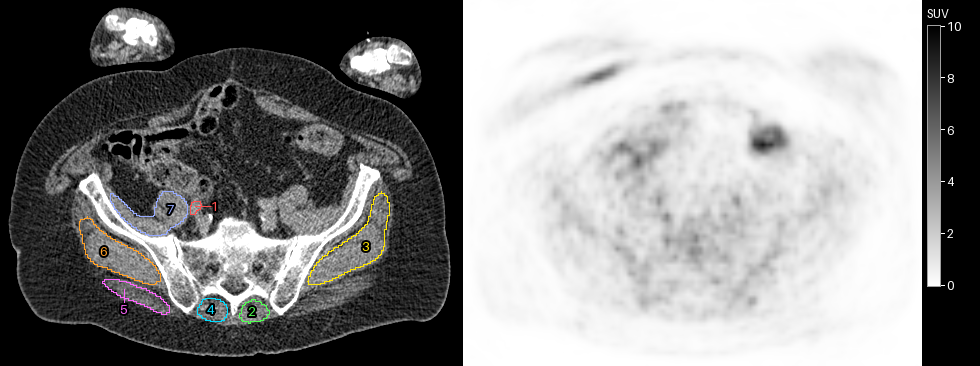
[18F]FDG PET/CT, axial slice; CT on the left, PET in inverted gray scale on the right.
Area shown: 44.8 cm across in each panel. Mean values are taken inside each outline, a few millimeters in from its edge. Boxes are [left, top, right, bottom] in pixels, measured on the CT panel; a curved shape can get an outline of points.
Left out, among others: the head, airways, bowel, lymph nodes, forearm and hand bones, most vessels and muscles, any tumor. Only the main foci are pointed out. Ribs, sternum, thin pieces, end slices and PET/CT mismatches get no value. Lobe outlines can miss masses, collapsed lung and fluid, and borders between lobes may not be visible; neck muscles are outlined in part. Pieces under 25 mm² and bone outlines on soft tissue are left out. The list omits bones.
Pelvic level.
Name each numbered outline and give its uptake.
1: right iliac artery
2: left paraspinal muscles, mean SUV 1.5
3: left gluteus medius, mean SUV 1.0
4: right paraspinal muscles, mean SUV 1.2
5: right gluteus maximus, mean SUV 0.9
6: right gluteus medius, mean SUV 1.1
7: right iliopsoas muscle, mean SUV 1.6
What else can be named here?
Left iliac artery: [262, 199, 275, 209]
Left iliac vein: [262, 211, 276, 227]
Right iliac vein: [194, 211, 206, 226]
Left gluteus maximus: [301, 276, 370, 311]; mean SUV 0.6
Left gluteus minimus: [336, 221, 360, 240]
Right gluteus minimus: [97, 219, 118, 235]
Left iliopsoas muscle: [277, 171, 357, 234]; mean SUV 1.6
There is increased uptake outside the named organs at [288, 127, 323, 153], [153, 143, 182, 168], [121, 69, 150, 82] and [185, 142, 194, 157] (brightest of these: SUV up to 8.9 here).